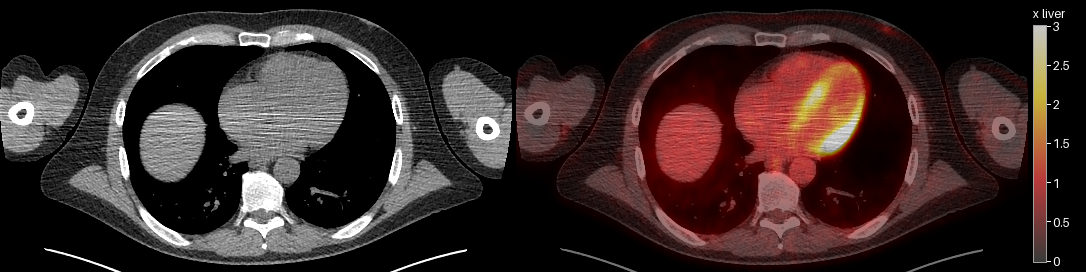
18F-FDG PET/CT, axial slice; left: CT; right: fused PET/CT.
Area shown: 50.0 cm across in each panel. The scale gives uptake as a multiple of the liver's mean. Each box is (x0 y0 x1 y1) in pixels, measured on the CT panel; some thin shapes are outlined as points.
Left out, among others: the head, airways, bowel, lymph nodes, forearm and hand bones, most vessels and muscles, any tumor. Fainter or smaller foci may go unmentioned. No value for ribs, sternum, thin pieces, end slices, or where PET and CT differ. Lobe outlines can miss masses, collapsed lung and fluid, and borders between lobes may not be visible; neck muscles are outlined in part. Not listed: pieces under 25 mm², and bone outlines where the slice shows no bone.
Level of the lung bases and upper abdomen.
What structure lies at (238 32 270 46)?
Sternum.
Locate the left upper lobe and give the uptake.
Outline 313,42 329,43 347,51 378,77 389,99 393,127 365,124 338,136 350,101 347,74 331,58 309,48 287,48; mean uptake 0.2 times the liver's.
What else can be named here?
Left atrium: (243 121 300 156); mean uptake 1.2 times the liver's
Liver: (146 112 197 174); here 1.0 times the whole liver's mean
Left deep back muscles: (269 229 316 249); mean uptake 0.4 times the liver's
Left ventricle: (271 69 340 143); mean uptake 1.5 times the liver's
Right ribs: (138 49 166 77) and (117 101 125 125) and (120 147 128 177) and outline 141,209 190,243 178,245 164,239 147,225 141,216
Right middle lobe: (124 45 261 127); mean uptake 0.3 times the liver's
Myocardium: outline 318,61 331,61 344,70 350,90 347,111 328,142 314,148 301,148 301,144 322,135 337,114 341,97 337,73 330,68 318,69 294,102 271,112 271,109 301,73; mean uptake 2.6 times the liver's
Vertebra: (243 173 282 211) and (244 220 283 236); mean uptake 0.4 times the liver's
Left lower lobe: (285 125 395 227); mean uptake 0.2 times the liver's
Right ventricle: (248 53 317 109); mean uptake 0.9 times the liver's
Right lower lobe: (123 120 248 234); mean uptake 0.4 times the liver's
Left humerus: (476 116 499 140); mean uptake 0.3 times the liver's
Right humerus: (8 102 34 125); mean uptake 0.2 times the liver's
Right atrium: (217 84 265 139); mean uptake 0.9 times the liver's
Aorta: (273 159 300 184); mean uptake 1.0 times the liver's
Right deep back muscles: (215 229 260 251); mean uptake 0.4 times the liver's
Left ribs: (351 50 377 72) and (392 95 402 123) and (389 149 400 183) and outline 369,215 370,220 357,233 347,237 332,237 332,235 337,234 360,218